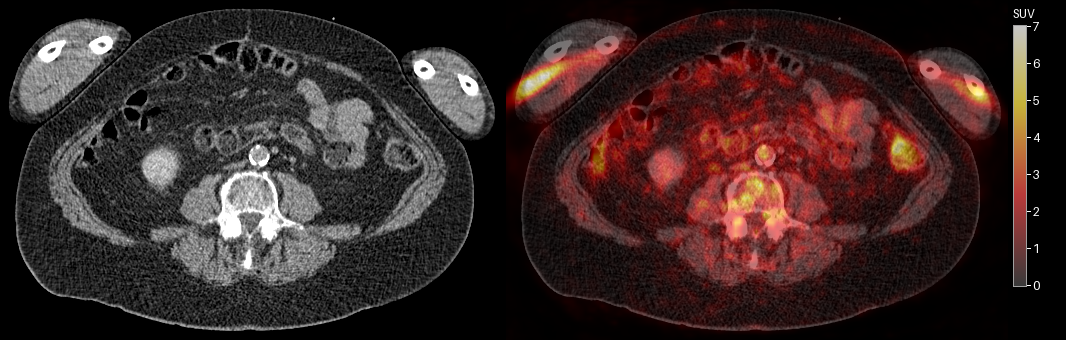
[18F]FDG PET/CT, axial slice; left: CT; right: fused PET/CT.
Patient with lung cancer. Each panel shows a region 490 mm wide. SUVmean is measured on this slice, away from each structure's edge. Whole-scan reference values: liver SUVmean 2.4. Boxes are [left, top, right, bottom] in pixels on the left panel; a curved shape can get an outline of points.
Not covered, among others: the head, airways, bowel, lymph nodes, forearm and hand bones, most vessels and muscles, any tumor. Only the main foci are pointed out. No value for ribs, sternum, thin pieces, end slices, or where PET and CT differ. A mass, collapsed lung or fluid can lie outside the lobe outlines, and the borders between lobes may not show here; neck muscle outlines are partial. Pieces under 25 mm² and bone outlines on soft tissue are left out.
The slice passes through the abdomen.
Right kidney at [142, 149, 178, 188]. Aorta, [248, 145, 269, 164], SUVmean about 3.5, above the liver. Left deep back muscles [256, 233, 327, 281]: SUVmean about 1.2. The right deep back muscles are at [174, 235, 241, 283], SUVmean about 1.3. Left psoas, [279, 175, 317, 220], SUVmean about 1.6. Right psoas, [182, 176, 217, 220], SUVmean about 2.1. The vertebrae (parts of two levels) are at [202, 172, 301, 235] and [228, 227, 240, 235] and [262, 229, 272, 238] and [245, 253, 250, 266], SUVmean about 3.3.
A focus of increased uptake lies in or next to an elbow, forearm or hand, at [11, 64, 56, 98]; peak over SUV 7, where the scale ends. There is a focus of increased uptake in or next to an elbow, forearm or hand (peak SUV 5.8 in this picture), at [462, 86, 480, 101].
There is also increased uptake at [385, 135, 408, 162] and [88, 156, 96, 169] (brightest of these: peak SUV 6.2 in this picture), outside the named organs.